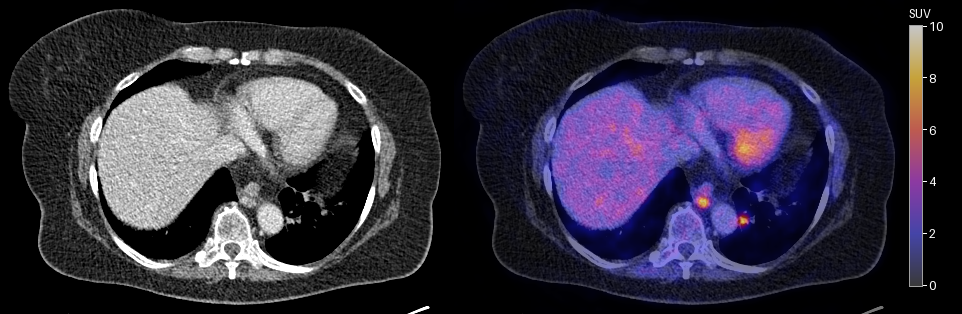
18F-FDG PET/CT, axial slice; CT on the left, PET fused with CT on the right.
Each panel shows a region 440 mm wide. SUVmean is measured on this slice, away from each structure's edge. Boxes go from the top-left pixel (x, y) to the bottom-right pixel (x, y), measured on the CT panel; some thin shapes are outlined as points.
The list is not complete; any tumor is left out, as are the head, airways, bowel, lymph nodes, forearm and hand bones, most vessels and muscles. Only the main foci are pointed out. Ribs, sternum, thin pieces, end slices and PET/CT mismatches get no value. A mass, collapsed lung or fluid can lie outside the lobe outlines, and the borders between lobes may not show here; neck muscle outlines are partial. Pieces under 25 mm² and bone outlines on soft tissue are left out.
Level of the lung bases and upper abdomen.
Outlined structures:
Liver: (98, 85) to (217, 228); SUVmean about 3.3
Left lower lobe: (266, 165) to (373, 263); SUVmean about 0.8, well below the liver
Right lower lobe: outline (221, 168) (230, 175) (236, 200) (218, 203) (211, 212) (208, 229) (200, 243) (177, 257) (155, 258) (141, 254) (115, 231) (104, 212) (101, 193) (109, 212) (124, 225) (135, 230) (162, 229) (178, 217); SUVmean about 0.9, well below the liver
Right middle lobe: outline (167, 61) (208, 67) (200, 74) (178, 75) (144, 87) (112, 106) (124, 88)
Left upper lobe: (355, 132) to (373, 169)
Myocardium: (271, 95) to (337, 166); SUVmean about 4.0, above the liver
Right atrium: (229, 108) to (251, 137)
Left ventricle: (300, 113) to (319, 137)
Right ventricle: (240, 78) to (320, 127); SUVmean about 2.5, below the liver
Aorta: (257, 202) to (282, 234); SUVmean about 2.1, below the liver
Inferior vena cava: (207, 136) to (245, 166); SUVmean about 2.2, below the liver
Left deep back muscles: (238, 264) to (277, 281); SUVmean about 1.3
Right deep back muscles: (181, 264) to (226, 280); SUVmean about 1.8
Sternum: (232, 59) to (245, 63)
Vertebrae (parts of two levels): (200, 207) to (259, 266) and (226, 262) to (237, 277); SUVmean about 2.2
Right ribs: (117, 75) to (137, 89) and (90, 118) to (100, 141) and (90, 167) to (97, 197) and outline (115, 238) (150, 261) (158, 264) (171, 264) (162, 268) (146, 266) (127, 254) and (193, 238) to (213, 261)
Left ribs: (348, 84) to (365, 103) and (372, 127) to (379, 152) and (355, 187) to (373, 231) and outline (252, 240) (256, 241) (259, 249) (269, 258) (294, 267) (310, 269) (293, 272) (267, 266) (252, 251) (250, 247)
Focal uptake in the lower chest or upper abdomen, left of the midline, at (243, 196) to (254, 207): peak SUV 8.7 in this picture. A focus of increased uptake lies in the chest, left of the midline, next to the left lower lobe and the aorta, at (283, 214) to (294, 226); peak SUV 8.4 in this picture.